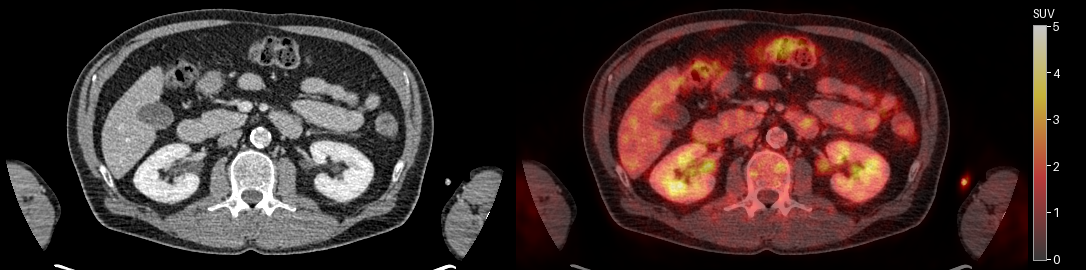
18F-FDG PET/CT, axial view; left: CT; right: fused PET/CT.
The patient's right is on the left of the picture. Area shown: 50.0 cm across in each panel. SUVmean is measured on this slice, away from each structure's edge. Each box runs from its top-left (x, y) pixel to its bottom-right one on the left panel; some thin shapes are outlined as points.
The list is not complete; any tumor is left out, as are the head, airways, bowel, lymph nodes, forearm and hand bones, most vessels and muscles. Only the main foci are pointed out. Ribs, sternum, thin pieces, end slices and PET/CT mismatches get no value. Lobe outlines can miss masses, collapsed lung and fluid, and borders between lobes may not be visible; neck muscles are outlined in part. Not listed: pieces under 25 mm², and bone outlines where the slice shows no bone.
Abdominal level.
Anatomy and uptake:
Gallbladder: (137, 102) to (173, 127); SUVmean 1.2
Left kidney: (309, 141) to (373, 201); SUVmean 2.4
Right kidney: (134, 144) to (199, 203); SUVmean 2.6
Liver: (101, 67) to (162, 178); SUVmean 1.9
Pancreas: (201, 108) to (247, 133); SUVmean 1.8
Stomach: (201, 73) to (222, 92)
Aorta: (251, 127) to (271, 146); SUVmean 1.4
Inferior vena cava: (218, 130) to (240, 146); SUVmean 1.7
Left deep back muscles: (257, 208) to (333, 246); SUVmean 0.7
Right deep back muscles: (169, 211) to (247, 244); SUVmean 0.7
Left psoas: (277, 159) to (294, 195); SUVmean 0.9
Right psoas: (211, 161) to (228, 197); SUVmean 1.0
Vertebra: outline (246, 151) (256, 151) (270, 159) (273, 167) (271, 197) (294, 209) (277, 206) (268, 213) (262, 206) (257, 206) (263, 200) (263, 193) (256, 187) (246, 187) (240, 191) (239, 197) (248, 207) (240, 207) (236, 215) (227, 206) (209, 210) (231, 197) (234, 190) (231, 165) (238, 154); SUVmean 1.9
Right rib: (101, 165) to (111, 184)
Left rib: (394, 162) to (402, 180)
On PET there is increased uptake at (155, 182) to (166, 190), in or next to the right kidney (peak SUV 4.5 in this picture).